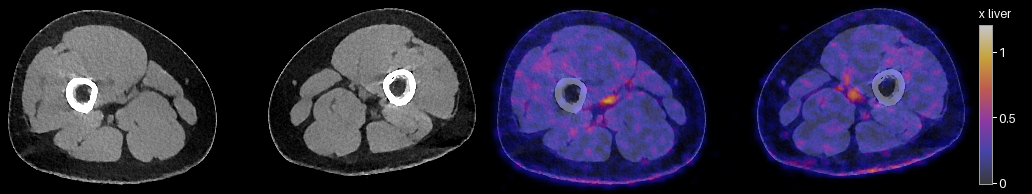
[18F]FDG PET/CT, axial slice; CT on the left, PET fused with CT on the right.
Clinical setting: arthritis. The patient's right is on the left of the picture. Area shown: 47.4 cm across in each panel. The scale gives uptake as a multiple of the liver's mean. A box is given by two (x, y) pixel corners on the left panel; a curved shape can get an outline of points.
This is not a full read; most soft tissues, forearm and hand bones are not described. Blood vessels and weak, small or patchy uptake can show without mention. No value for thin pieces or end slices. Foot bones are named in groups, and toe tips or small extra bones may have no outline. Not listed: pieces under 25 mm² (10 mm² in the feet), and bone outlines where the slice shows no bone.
Thighs.
| Structure | Location | Uptake |
|---|---|---|
| left femur | (383, 68)-(416, 105) | about 0.1 x liver |
| right femur | (65, 75)-(98, 113) | about 0.1 x liver |